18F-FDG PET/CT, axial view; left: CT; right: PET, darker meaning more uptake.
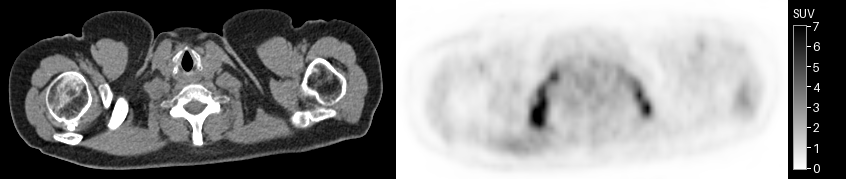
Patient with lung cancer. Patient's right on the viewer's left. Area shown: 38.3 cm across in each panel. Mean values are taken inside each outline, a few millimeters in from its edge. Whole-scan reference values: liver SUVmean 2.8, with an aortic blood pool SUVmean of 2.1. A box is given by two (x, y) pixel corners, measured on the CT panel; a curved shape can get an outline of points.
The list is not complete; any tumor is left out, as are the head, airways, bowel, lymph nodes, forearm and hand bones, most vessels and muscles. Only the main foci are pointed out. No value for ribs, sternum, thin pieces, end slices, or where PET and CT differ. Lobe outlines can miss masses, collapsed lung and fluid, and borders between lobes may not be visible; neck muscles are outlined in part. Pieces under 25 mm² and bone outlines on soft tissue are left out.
Level of the lower cervical spine.
Outlined structures:
Left thyroid lobe: (204, 67)-(208, 76)
Left deep back muscles (part): (204, 115)-(228, 138); SUVmean about 1.5
Right deep back muscles (part): (159, 118)-(188, 138); SUVmean about 1.4
Left clavicle: (291, 112)-(309, 125)
Right clavicle: (108, 98)-(127, 129); SUVmean about 1.4
Left humerus: (301, 58)-(345, 106); SUVmean about 1.0
Right humerus: (46, 72)-(92, 126); SUVmean about 0.6
Left scapula: (308, 105)-(335, 120)
Right scapula: (92, 86)-(111, 108) and (55, 132)-(81, 144); SUVmean about 1.1
Cervical vertebra: outline (187, 85) (201, 85) (211, 91) (212, 99) (216, 96) (228, 98) (201, 122) (200, 144) (193, 141) (189, 119) (170, 114) (172, 107) (161, 104) (171, 101); SUVmean about 2.3
Increased uptake in the lower neck, far right of the midline covers (133, 71)-(162, 129) (peak over SUV 7, where the scale ends). A focus of increased uptake lies in the lower neck, far left of the midline, at (238, 82)-(254, 116); peak SUV 6.9 in this picture.